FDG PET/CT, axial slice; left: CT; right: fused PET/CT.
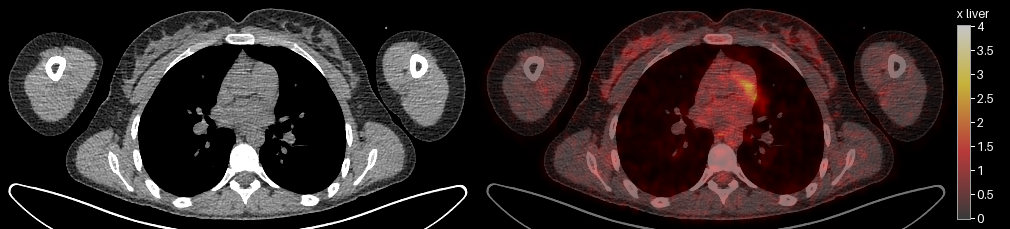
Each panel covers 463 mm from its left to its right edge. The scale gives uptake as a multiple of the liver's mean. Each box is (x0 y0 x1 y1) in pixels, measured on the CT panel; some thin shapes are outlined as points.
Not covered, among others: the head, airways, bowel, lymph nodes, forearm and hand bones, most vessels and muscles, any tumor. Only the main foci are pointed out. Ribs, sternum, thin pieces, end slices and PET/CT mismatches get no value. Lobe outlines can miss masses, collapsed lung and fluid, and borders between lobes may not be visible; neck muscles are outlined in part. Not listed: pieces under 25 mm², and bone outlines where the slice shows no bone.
The slice passes through the chest.
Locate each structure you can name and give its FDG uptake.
[{"structure": "lower lobe of the left lung", "location": "(260 132 345 192)", "uptake": "about 0.3 x liver"}, {"structure": "lower lobe of the right lung", "location": "(138 129 234 196)", "uptake": "about 0.3 x liver"}, {"structure": "middle lobe of the right lung", "location": "(140 87 216 133)", "uptake": "about 0.3 x liver"}, {"structure": "upper lobe of the left lung", "location": "(244 46 345 136)", "uptake": "about 0.3 x liver"}, {"structure": "upper lobe of the right lung", "location": "(149 44 242 102) and (138 124 150 139)", "uptake": "about 0.2 x liver"}, {"structure": "left atrium", "location": "(226 102 261 126)", "uptake": "about 0.8 x liver"}, {"structure": "right atrium", "location": "(223 76 227 84)"}, {"structure": "aorta", "location": "(231 77 253 96) and (246 129 265 146)", "uptake": "about 0.9 x liver"}, {"structure": "pulmonary trunk", "location": "(253 62 278 97)", "uptake": "about 1.7 x liver"}, {"structure": "pulmonary artery", "location": "(286 135 295 143)"}, {"structure": "left paraspinal muscles", "location": "(250 190 287 209)", "uptake": "about 0.3 x liver"}, {"structure": "right paraspinal muscles", "location": "(208 190 241 209)", "uptake": "about 0.4 x liver"}, {"structure": "left humerus", "location": "(410 54 427 77)", "uptake": "about 0.3 x liver"}, {"structure": "right humerus", "location": "(45 56 65 80)", "uptake": "about 0.3 x liver"}, {"structure": "left scapula", "location": "(354 149 376 184)"}, {"structure": "right scapula", "location": "(108 153 132 190)"}, {"structure": "sternum", "location": "(227 34 253 44)"}, {"structure": "vertebrae (parts of two levels)", "location": "(230 144 258 172) and (251 179 258 184) and (231 185 258 203)"}, {"structure": "right ribs", "location": "(166 48 192 71) and (131 115 139 137) and (134 150 141 169) and (213 169 231 190) and (145 179 158 197) and (173 198 190 206)"}, {"structure": "left ribs", "location": "(293 44 321 71) and (345 124 352 144) and (342 159 349 175) and (257 167 277 187) and (330 182 338 195) and (300 195 318 204)"}]